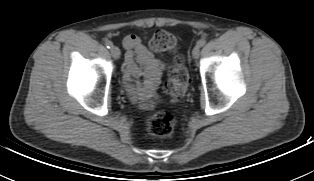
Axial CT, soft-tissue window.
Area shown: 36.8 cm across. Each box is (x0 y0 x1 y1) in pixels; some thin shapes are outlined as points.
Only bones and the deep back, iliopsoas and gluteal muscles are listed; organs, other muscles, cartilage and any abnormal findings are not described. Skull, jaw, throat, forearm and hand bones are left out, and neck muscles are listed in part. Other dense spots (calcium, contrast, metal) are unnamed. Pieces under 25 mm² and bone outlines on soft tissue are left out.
Pelvic level.
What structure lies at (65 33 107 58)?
Right iliopsoas muscle.
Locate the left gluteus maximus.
Outline 282,97 285,112 275,128 245,140 222,145 200,156 181,156 210,128 265,107.
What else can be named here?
Coccyx or lowest sacrum: (134 149 172 161)
Left iliopsoas muscle: (202 31 245 54)
Right gluteus minimus: outline 55,53 59,58 67,90 78,105 62,98 54,85 51,66
Right gluteus medius: (30 55 57 111)
Right iliac bone and acetabulum: (67 52 111 115)
Right gluteus maximus: outline 30,99 47,111 77,118 107,130 133,153 134,159 123,161 105,152 59,140 40,131 27,119 26,109
Left gluteus minimus: (238 49 259 104)
Left iliac bone and acetabulum: (200 53 245 114)
Left gluteus medius: (254 49 282 108)